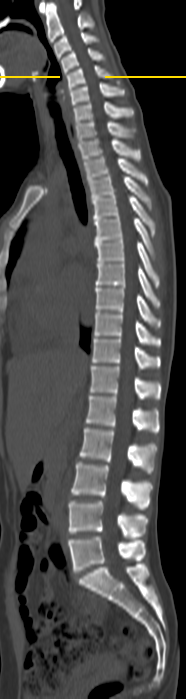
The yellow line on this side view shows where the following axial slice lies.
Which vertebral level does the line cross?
The line crosses the C5 vertebral body.
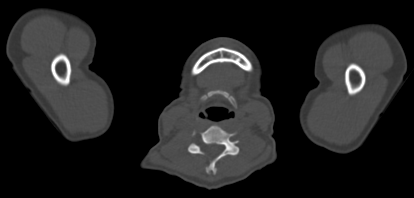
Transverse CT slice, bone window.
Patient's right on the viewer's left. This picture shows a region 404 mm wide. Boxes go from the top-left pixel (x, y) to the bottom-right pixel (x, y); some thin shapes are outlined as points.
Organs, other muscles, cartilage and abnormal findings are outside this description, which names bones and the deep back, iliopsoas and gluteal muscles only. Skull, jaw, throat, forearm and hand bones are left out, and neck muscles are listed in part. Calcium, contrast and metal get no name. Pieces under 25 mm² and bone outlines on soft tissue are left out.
C5 at outline (214, 125) (229, 135) (234, 133) (228, 140) (237, 141) (239, 148) (237, 154) (225, 155) (214, 162) (214, 174) (211, 170) (206, 172) (206, 168) (226, 147) (224, 144) (205, 143) (200, 134) and (188, 148) to (202, 154). Part of C6: (188, 144) to (198, 149). Left humerus at (345, 62) to (365, 95). Right humerus: (51, 53) to (71, 86). The left paraspinal muscles (part) are at (221, 162) to (229, 170).